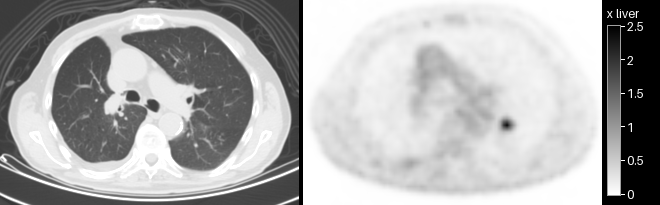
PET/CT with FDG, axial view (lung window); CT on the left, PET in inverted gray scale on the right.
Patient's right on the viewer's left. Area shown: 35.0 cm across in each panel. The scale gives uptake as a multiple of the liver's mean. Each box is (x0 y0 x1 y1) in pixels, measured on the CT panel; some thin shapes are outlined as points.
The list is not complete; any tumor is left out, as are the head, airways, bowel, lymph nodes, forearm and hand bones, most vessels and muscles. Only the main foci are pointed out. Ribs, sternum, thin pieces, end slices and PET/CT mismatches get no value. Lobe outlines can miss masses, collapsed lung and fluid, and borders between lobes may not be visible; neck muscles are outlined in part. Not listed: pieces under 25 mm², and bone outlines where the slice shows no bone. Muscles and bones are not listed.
The slice passes through the chest.
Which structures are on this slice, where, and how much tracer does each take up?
| Structure | Location | Uptake |
|---|---|---|
| left lower lobe | (168 118 244 171) | mean uptake 0.3 times the liver's |
| right lower lobe | (58 104 147 167) | mean uptake 0.3 times the liver's |
| left upper lobe | (122 26 253 129) | mean uptake 0.2 times the liver's |
| right upper lobe | (52 36 113 126) | mean uptake 0.2 times the liver's |
| aorta | (114 49 147 80) and (158 112 181 136) | mean uptake 0.7 times the liver's |
| pulmonary artery | (150 73 187 113) | mean uptake 0.7 times the liver's |
There is a focus of increased uptake in the left lung field, in or next to the left lower lobe (peak uptake 2.3 times the liver's mean), at (199 120 207 128).